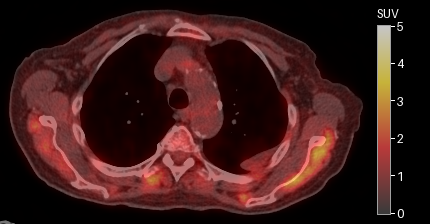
FDG PET/CT, axial view; fused image.
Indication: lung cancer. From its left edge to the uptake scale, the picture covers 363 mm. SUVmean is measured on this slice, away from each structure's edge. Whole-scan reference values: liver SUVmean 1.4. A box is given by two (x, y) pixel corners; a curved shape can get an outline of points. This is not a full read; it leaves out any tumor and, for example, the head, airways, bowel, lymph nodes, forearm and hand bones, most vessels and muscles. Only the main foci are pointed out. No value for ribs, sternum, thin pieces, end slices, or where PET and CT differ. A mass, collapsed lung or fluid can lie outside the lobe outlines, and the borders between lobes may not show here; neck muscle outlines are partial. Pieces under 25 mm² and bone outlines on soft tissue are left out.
The slice passes through the chest.
| Structure | Location | Uptake |
|---|---|---|
| left lower lobe | (205, 151)-(244, 172) | - |
| left upper lobe | (204, 41)-(286, 164) | SUVmean 0.3, well below the liver |
| right upper lobe | (81, 34)-(174, 166) | SUVmean 0.3, well below the liver |
| aorta | (185, 65)-(221, 137) | SUVmean 1.0, below the liver |
| left deep back muscles | (182, 171)-(210, 190) | SUVmean 1.3 |
| right deep back muscles | (145, 168)-(172, 189) | - |
| left scapula | outline (313, 136) (322, 136) (324, 142) (310, 150) (302, 171) (275, 192) (273, 201) (247, 206) (248, 199) (269, 194) (299, 172) (306, 159) (309, 140) | - |
| right scapula | outline (43, 115) (54, 118) (55, 142) (71, 165) (86, 181) (104, 187) (107, 196) (98, 189) (78, 188) (71, 183) (75, 174) (54, 145) (53, 130) (41, 123) (39, 119) | - |
| sternum | (167, 22)-(210, 41) | - |
| vertebrae (parts of two levels) | (162, 127)-(197, 152) and (162, 154)-(172, 163) and (184, 158)-(194, 164) and (164, 162)-(194, 180) and (144, 167)-(157, 177) and (199, 168)-(209, 178) | SUVmean 1.6 |
| right ribs | (98, 31)-(137, 67) and (73, 97)-(81, 113) and (73, 125)-(84, 146) and outline (159, 144) (162, 152) (141, 175) (105, 174) (93, 163) (97, 161) (113, 167) (130, 167) (152, 157) | - |
| left ribs | (245, 42)-(274, 77) and (288, 104)-(295, 126) and (268, 141)-(287, 167) and outline (204, 161) (232, 175) (244, 176) (250, 180) (239, 183) (223, 178) (214, 179) | - |
There is a focus of increased uptake in the chest, left of the midline, next to the left scapula (peak SUV 3.2 in this picture), at (286, 174)-(303, 185). A focus of increased uptake lies at the level of the chest, 14 cm left of the midline, next to the left scapula, at (312, 136)-(329, 161); peak SUV 3.1 in this picture. Focal uptake in the right deep back muscles, at (148, 177)-(155, 181): peak SUV 2.8 in this picture.